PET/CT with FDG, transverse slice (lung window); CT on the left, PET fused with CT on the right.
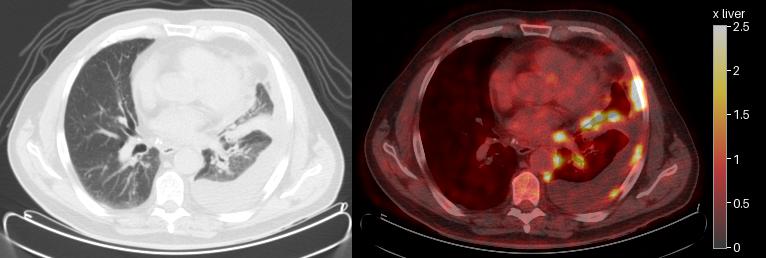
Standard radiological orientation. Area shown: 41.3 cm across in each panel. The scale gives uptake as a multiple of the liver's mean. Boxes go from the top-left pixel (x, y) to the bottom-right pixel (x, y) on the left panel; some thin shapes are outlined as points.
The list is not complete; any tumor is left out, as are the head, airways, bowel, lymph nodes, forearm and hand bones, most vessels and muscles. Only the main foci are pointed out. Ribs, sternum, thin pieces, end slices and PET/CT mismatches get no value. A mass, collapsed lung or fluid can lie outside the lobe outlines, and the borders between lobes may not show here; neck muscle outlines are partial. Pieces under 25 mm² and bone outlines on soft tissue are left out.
Chest.
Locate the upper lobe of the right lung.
At (103, 42) to (121, 50).
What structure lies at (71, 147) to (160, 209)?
Lower lobe of the right lung, about 0.4 x liver.
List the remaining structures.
Middle lobe of the right lung: (64, 38) to (153, 156); about 0.3 x liver
Vertebrae (parts of two levels): (156, 172) to (182, 204) and (153, 209) to (188, 223) and (168, 225) to (172, 231); about 1.0 x liver
Left ventricle: (215, 81) to (225, 92)
Aorta: (155, 77) to (188, 101) and (173, 148) to (200, 173); about 0.7 x liver
Right ribs: (100, 37) to (112, 46) and (63, 60) to (81, 96) and (57, 134) to (69, 168) and outline (81, 192) (108, 215) (99, 215) (91, 211) (78, 196)
Left paraspinal muscles: (176, 218) to (210, 233); about 0.4 x liver
Sternum: (164, 24) to (195, 36)
Right scapula: (28, 143) to (58, 177)
Left scapula: (281, 165) to (320, 196)
Left ribs: outline (271, 56) (278, 63) (289, 91) (292, 113) (290, 121) (287, 118) (285, 101) and outline (281, 163) (286, 163) (284, 171) (275, 187) (264, 198) (264, 188) and (219, 212) to (249, 221)
Left atrium: (156, 105) to (203, 138); about 0.7 x liver
Right paraspinal muscles: (128, 217) to (165, 230); about 0.4 x liver
Right ventricle: (153, 45) to (217, 80); about 0.6 x liver
Right atrium: (132, 65) to (154, 104); about 0.7 x liver
Heart muscle: (194, 62) to (242, 113); about 0.6 x liver
There is a focus of increased uptake at the edge of a left rib (peak above the display maximum of 2.5 x liver), at (274, 77) to (288, 111). There is a focus of increased uptake in the chest, left of the midline (peak above the display maximum of 2.5 x liver), at (225, 110) to (265, 130). A focus of increased uptake lies in the chest, left of the midline, at (197, 131) to (211, 141); peak above the display maximum of 2.5 x liver. A focus of increased uptake lies in the chest, left of the midline, next to the aorta, at (198, 154) to (208, 166); peak above the display maximum of 2.5 x liver. Focal uptake in the chest, left of the midline, next to a left rib, at (276, 145) to (285, 163): peak above the display maximum of 2.5 x liver. Focal uptake in the chest, left of the midline, next to the aorta, at (187, 174) to (195, 180): peak above the display maximum of 2.5 x liver.